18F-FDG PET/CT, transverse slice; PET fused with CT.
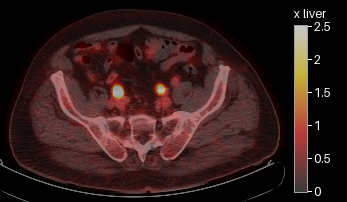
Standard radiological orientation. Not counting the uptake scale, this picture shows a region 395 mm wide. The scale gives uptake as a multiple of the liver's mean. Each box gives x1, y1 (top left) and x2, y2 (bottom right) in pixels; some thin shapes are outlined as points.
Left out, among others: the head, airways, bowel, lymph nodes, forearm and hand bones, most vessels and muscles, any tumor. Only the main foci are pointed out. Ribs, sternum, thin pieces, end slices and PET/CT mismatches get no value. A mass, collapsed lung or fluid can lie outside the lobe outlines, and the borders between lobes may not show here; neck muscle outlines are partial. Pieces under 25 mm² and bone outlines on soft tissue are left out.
The slice passes through the pelvis.
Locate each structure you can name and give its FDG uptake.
| Structure | Location | Uptake |
|---|---|---|
| left iliac artery | x1=171 y1=78 x2=177 y2=84 | - |
| right iliac artery | x1=108 y1=98 x2=113 y2=107 | - |
| left iliac vein | x1=159 y1=96 x2=170 y2=107 | - |
| right iliac vein | x1=114 y1=98 x2=123 y2=108 | - |
| left paraspinal muscles | x1=147 y1=153 x2=163 y2=169 | about 0.3 x liver |
| right paraspinal muscles | x1=124 y1=152 x2=138 y2=169 | about 0.3 x liver |
| left gluteus maximus | x1=173 y1=137 x2=250 y2=173 | about 0.2 x liver |
| right gluteus maximus | x1=50 y1=150 x2=111 y2=173 | about 0.3 x liver |
| left gluteus medius | x1=191 y1=83 x2=256 y2=146 | about 0.2 x liver |
| right gluteus medius | x1=31 y1=101 x2=95 y2=150 | about 0.2 x liver |
| left gluteus minimus | outline 230,73 237,80 232,99 217,115 205,120 222,103 226,92 227,77 | about 0.2 x liver |
| right gluteus minimus | outline 48,86 52,88 60,107 70,120 59,116 55,112 46,93 | - |
| left iliopsoas muscle | x1=172 y1=67 x2=218 y2=111 | about 0.2 x liver |
| right iliopsoas muscle | x1=66 y1=80 x2=107 y2=116 | about 0.3 x liver |
| left iliac bone | outline 222,65 229,69 221,104 199,122 183,149 174,158 164,159 161,151 172,141 178,130 182,118 181,112 193,113 209,100 | about 0.5 x liver |
| right iliac bone | outline 58,71 62,73 63,82 73,106 82,115 102,118 105,132 125,151 126,155 121,161 110,157 85,126 64,112 51,80 51,76 | about 0.5 x liver |
| sacrum | x1=103 y1=112 x2=181 y2=161 | about 0.4 x liver |
There is increased uptake outside the named organs at x1=113 y1=86 x2=123 y2=96 and x1=158 y1=85 x2=163 y2=93 (highest among them: peak above the display maximum of 2.5 x liver).